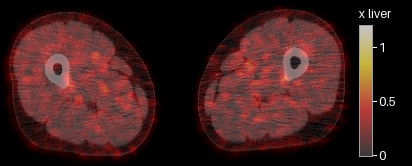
[18F]FDG PET/CT, axial slice; PET fused with CT.
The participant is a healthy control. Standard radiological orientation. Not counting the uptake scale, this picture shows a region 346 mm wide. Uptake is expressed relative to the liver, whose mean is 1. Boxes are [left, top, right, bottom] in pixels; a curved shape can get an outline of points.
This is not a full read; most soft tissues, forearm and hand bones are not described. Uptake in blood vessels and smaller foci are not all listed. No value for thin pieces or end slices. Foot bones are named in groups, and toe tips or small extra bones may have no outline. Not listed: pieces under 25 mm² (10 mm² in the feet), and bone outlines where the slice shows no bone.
Thighs.
Anatomy and uptake:
Left femur: [283, 46, 308, 80]; mean uptake 0.1 times the liver's
Right femur: [45, 53, 69, 88]; mean uptake 0.1 times the liver's